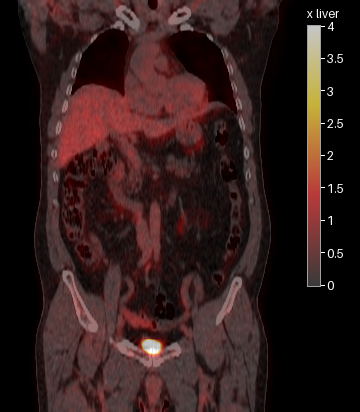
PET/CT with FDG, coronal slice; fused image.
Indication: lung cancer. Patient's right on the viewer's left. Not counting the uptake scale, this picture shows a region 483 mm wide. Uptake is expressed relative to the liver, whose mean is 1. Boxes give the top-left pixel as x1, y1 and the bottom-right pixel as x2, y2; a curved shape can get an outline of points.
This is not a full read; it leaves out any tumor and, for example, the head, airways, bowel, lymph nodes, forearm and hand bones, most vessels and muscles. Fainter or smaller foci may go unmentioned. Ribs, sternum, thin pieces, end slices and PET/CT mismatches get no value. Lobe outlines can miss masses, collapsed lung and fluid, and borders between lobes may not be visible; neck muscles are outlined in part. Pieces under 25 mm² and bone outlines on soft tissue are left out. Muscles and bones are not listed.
The plane lies in the middle of the trunk.
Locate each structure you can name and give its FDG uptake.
Anatomy and uptake:
- Urinary bladder: x1=141 y1=337 x2=159 y2=349; peak over 4 x liver, where the scale ends
- Gallbladder: x1=97 y1=140 x2=107 y2=149
- Liver: x1=57 y1=84 x2=183 y2=168; here 1.0 times the whole liver's mean
- Left lower lobe: x1=232 y1=106 x2=236 y2=111
- Right middle lobe: x1=72 y1=66 x2=123 y2=93; mean uptake 0.3 times the liver's
- Left upper lobe: x1=168 y1=31 x2=235 y2=105; mean uptake 0.2 times the liver's
- Right upper lobe: x1=80 y1=28 x2=127 y2=68; mean uptake 0.2 times the liver's
- Pancreas: x1=167 y1=156 x2=199 y2=177 and x1=127 y1=165 x2=142 y2=189; mean uptake 0.4 times the liver's
- Stomach: x1=176 y1=119 x2=201 y2=146; mean uptake 0.6 times the liver's
- Left thyroid lobe: x1=151 y1=9 x2=161 y2=18
- Right thyroid lobe: x1=145 y1=9 x2=150 y2=18
- Myocardium: outline 172,75 194,75 203,84 204,96 202,102 196,111 192,111 191,114 169,114 161,105 162,100 170,109 188,109 195,102 197,96 196,84 189,80 188,77 181,77 180,80 168,80
- Right atrium: x1=124 y1=75 x2=158 y2=114; mean uptake 0.6 times the liver's
- Left ventricle: x1=159 y1=78 x2=196 y2=108; mean uptake 0.7 times the liver's
- Aorta: x1=130 y1=37 x2=161 y2=86 and x1=150 y1=200 x2=160 y2=239; mean uptake 0.5 times the liver's
- Left common iliac artery: x1=154 y1=243 x2=159 y2=261
- Left external iliac artery: x1=181 y1=325 x2=185 y2=327
- Right iliac artery: x1=137 y1=243 x2=153 y2=267
- Right external iliac artery: x1=118 y1=315 x2=121 y2=317
- Left external iliac or femoral vein: x1=183 y1=328 x2=191 y2=339
- Right external iliac or femoral vein: x1=116 y1=318 x2=123 y2=330
- Inferior vena cava: x1=136 y1=212 x2=147 y2=242
- Portal and splenic vein: outline 111,131 114,131 115,134 123,134 127,143 131,144 133,149 136,150 140,159 139,168 135,168 133,162 129,161 124,150 121,149 121,144 118,143 and x1=166 y1=165 x2=169 y2=168; mean uptake 0.8 times the liver's
- Pulmonary artery: x1=154 y1=56 x2=166 y2=71; mean uptake 0.5 times the liver's